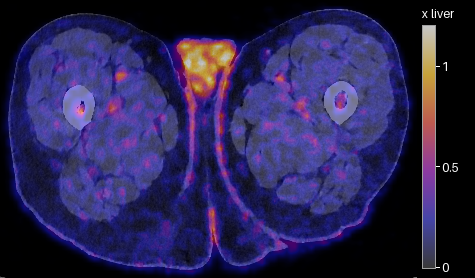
FDG PET/CT, transverse slice; fused image.
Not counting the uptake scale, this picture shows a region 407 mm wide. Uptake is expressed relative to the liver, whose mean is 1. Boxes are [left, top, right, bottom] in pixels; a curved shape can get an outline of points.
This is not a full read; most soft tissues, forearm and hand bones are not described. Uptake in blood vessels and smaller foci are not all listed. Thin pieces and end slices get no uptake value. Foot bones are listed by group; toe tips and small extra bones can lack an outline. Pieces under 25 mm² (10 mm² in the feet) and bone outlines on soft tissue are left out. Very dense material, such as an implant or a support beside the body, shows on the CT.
Thighs.
The left gluteus maximus is at [332, 160, 350, 188]. The right gluteus maximus is at [68, 175, 107, 214]. The left femur is at [324, 79, 358, 124], mean uptake 0.2 times the liver's. Right femur, [63, 83, 94, 128], mean uptake 0.2 times the liver's.
Focal uptake between the thighs, at [180, 43, 234, 86]: peak over 1.2 x liver, where the scale ends.